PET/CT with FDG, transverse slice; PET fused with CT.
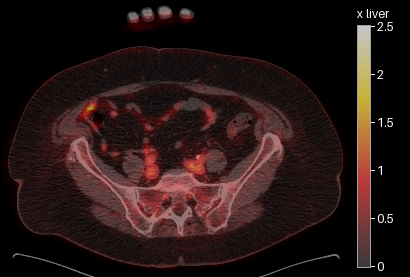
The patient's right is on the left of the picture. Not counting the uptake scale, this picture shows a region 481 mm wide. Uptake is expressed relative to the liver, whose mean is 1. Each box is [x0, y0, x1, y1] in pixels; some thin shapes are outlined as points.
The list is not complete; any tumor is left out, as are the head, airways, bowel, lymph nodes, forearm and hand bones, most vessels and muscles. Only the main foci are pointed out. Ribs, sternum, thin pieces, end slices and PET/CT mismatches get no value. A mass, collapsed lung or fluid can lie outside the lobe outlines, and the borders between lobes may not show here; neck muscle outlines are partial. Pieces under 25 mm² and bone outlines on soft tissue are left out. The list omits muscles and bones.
The slice passes through the pelvis.
Left iliac artery: [196, 154, 205, 161]. Right iliac artery: [145, 154, 156, 164]. Left iliac vein [184, 160, 204, 173]: about 1.1 x liver. Right iliac vein, [146, 164, 158, 177], about 1.0 x liver.